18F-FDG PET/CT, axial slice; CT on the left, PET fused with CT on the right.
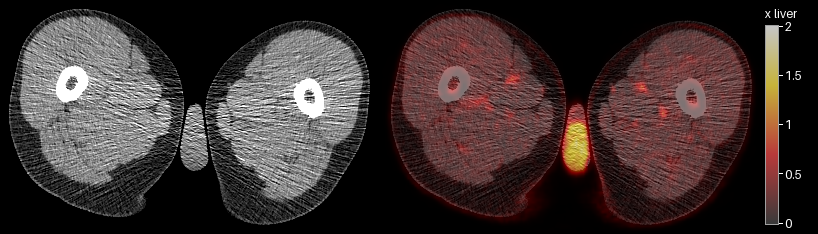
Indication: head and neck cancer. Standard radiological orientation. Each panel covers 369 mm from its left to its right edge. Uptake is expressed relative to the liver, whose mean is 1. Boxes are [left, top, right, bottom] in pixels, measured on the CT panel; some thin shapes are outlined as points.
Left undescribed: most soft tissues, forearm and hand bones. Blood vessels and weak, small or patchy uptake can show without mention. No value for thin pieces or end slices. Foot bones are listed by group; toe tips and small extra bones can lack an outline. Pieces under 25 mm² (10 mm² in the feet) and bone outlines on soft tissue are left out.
Thigh level.
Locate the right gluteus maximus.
At [58, 158, 69, 169].
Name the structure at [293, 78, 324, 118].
Left femur, about 0.2 x liver.
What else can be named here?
Right femur: [55, 66, 88, 102]; about 0.2 x liver
Left gluteus maximus: [285, 152, 322, 192]; about 0.2 x liver
Focal uptake between the thighs, at [181, 121, 206, 171]: up to 1.7 x liver.